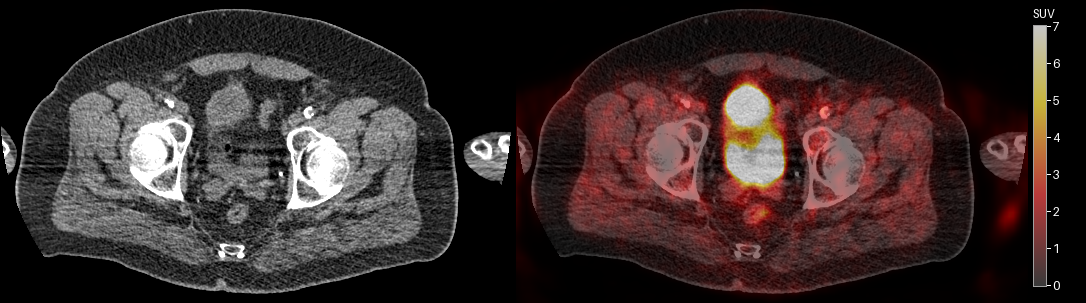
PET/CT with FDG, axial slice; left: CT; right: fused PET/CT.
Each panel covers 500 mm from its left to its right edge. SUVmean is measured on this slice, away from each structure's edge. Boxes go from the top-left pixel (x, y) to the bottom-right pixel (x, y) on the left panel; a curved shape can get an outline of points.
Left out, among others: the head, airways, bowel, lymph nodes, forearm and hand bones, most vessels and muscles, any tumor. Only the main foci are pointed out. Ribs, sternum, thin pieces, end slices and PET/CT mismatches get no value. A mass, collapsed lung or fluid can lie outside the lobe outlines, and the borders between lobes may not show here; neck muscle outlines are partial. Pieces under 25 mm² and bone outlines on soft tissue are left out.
The slice passes through the pelvis.
On this slice:
- Bladder: (211, 155) to (266, 179) and (207, 92) to (247, 127); peak above the display maximum of SUV 7
- Left external iliac or femoral artery: (304, 107) to (316, 117)
- Right external iliac or femoral artery: (164, 95) to (176, 106)
- Left external iliac or femoral vein: (289, 110) to (303, 126)
- Right external iliac or femoral vein: (175, 101) to (188, 114)
- Left gluteus maximus: (255, 201) to (417, 269); mean SUV 0.7
- Right gluteus maximus: (55, 184) to (203, 263); mean SUV 0.9
- Left gluteus medius: (358, 142) to (408, 212); mean SUV 1.2
- Right gluteus medius: (69, 118) to (111, 195); mean SUV 1.1
- Left gluteus minimus: outline (374, 130) (379, 130) (384, 141) (379, 163) (362, 189) (351, 200) (345, 200) (363, 165) (369, 135); mean SUV 0.9
- Right gluteus minimus: outline (107, 139) (110, 139) (120, 165) (136, 179) (137, 186) (124, 185) (107, 168) (100, 155); mean SUV 1.4
- Left iliopsoas muscle: (312, 101) to (368, 135); mean SUV 1.1
- Right iliopsoas muscle: (123, 89) to (168, 120); mean SUV 1.5
- Left pelvic bone around the acetabulum: (287, 127) to (340, 209); mean SUV 1.3
- Right pelvic bone around the acetabulum: (134, 118) to (192, 200); mean SUV 1.2
- Sacrum: (218, 244) to (243, 257)
- Left femur: (307, 144) to (349, 186); mean SUV 0.7
- Right femur: (128, 135) to (166, 169); mean SUV 0.6
On PET there is increased uptake at (209, 84) to (268, 187), in or next to the bladder (peak above the display maximum of SUV 7).